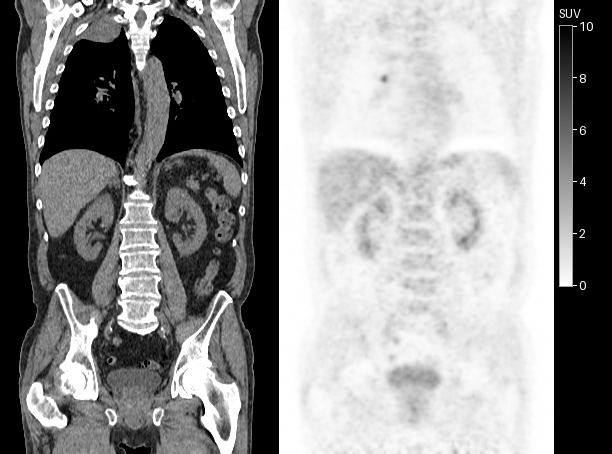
18F-FDG PET/CT, coronal reformat; CT on the left, PET in inverted gray scale on the right.
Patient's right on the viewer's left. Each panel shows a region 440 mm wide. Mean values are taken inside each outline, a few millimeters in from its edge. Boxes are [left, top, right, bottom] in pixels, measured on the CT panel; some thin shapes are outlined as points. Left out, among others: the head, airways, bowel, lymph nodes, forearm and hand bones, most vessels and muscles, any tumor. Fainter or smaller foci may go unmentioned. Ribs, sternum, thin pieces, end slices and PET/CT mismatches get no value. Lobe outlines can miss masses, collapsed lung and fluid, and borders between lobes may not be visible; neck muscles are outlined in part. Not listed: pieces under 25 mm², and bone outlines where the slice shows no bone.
The plane lies in the back part of the trunk.
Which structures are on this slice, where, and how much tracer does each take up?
Right adrenal gland at [108, 173, 119, 187]. Urinary bladder [107, 368, 159, 389]: peak SUV 4.3 in this picture. The left kidney is at [164, 188, 206, 254], SUVmean 2.5. The right kidney is at [74, 193, 113, 260], SUVmean 2.5. Liver, [39, 150, 116, 237], SUVmean 2.2. The left lower lobe is at [156, 69, 241, 166], SUVmean 0.4. Right lower lobe, [40, 41, 133, 166], SUVmean 0.5. Left upper lobe [151, 15, 220, 87]: SUVmean 0.5. The right upper lobe is at [105, 30, 129, 67], SUVmean 1.0. Pancreas at [187, 182, 198, 190]. The spleen is at outline 188,150 204,150 229,161 239,174 239,192 232,196 225,190 221,174 215,170 206,157 177,155 170,158, SUVmean 1.7. Stomach at [175, 159, 180, 164] and [165, 163, 169, 168]. The aorta is at [134, 58, 169, 181], SUVmean 1.7. The left iliac vein is at [156, 311, 169, 333], SUVmean 2.1. Portal and splenic vein at [189, 176, 192, 181]. Left gluteus medius, [222, 306, 242, 376], SUVmean 1.0. The right gluteus medius is at [30, 295, 61, 384], SUVmean 0.8. Left gluteus minimus [208, 326, 228, 380]: SUVmean 0.9. Right gluteus minimus, outline 65,328 68,328 70,338 66,355 55,374 47,380 42,380 57,352 60,338, SUVmean 0.9. Left iliopsoas, outline 159,227 162,227 164,239 171,253 171,260 174,263 182,287 184,298 183,320 188,321 191,317 199,315 205,310 207,304 210,302 211,304 209,316 206,320 183,340 179,339 177,335 177,321 170,316 164,305 163,268 159,262 161,250 161,244 158,241, SUVmean 0.9. The right psoas is at [93, 229, 117, 301], SUVmean 0.9. Right iliopsoas, [73, 296, 90, 322], SUVmean 0.7. The left ilium and acetabulum are at outline 219,291 224,291 229,295 231,301 226,304 210,332 206,351 206,357 210,362 209,370 194,369 181,376 179,379 180,384 185,386 190,397 181,397 180,395 172,397 173,373 181,352 181,345 207,320, SUVmean 0.7. The left inferior pubic (ischiopubic) ramus is at [153, 407, 163, 425], SUVmean 0.7. Right ilium and acetabulum, [55, 283, 97, 399], SUVmean 0.8. Right inferior pubic (ischiopubic) ramus [104, 409, 115, 425]: SUVmean 0.8. Sacrum at outline 120,323 122,323 122,324 123,325 128,325 129,326 133,326 133,327 134,328 151,328 151,329 150,330 150,331 143,331 142,332 142,333 137,333 137,332 136,331 132,331 132,330 131,329 127,329 127,328 126,327 125,327 125,326 124,325 122,325 121,324 120,324. Left clavicle: [187, 0, 198, 7]. Right clavicle: [81, 0, 91, 5]. The left femur is at [182, 366, 240, 453], SUVmean 0.5. Right femur, [26, 383, 66, 429] and [60, 370, 85, 395], SUVmean 0.4. Left humerus, [210, 0, 238, 14], SUVmean 0.3. Right humerus [42, 0, 63, 12]: SUVmean 0.4. Left scapula, outline 211,11 218,15 232,13 234,44 244,73 245,108 242,113 238,110 235,75 231,60 222,34 211,16 and [195, 0, 202, 12], SUVmean 0.9. The right scapula is at outline 75,2 81,2 83,10 79,16 70,14 59,30 44,71 40,106 39,110 36,110 33,100 34,75 43,53 47,27 46,15 47,13 58,13 64,7 64,4 72,6, SUVmean 0.9. The vertebrae (parts of 13 levels) are at [133, 0, 147, 5] and [113, 0, 136, 14] and [143, 0, 168, 14] and [123, 15, 152, 33] and [130, 36, 149, 48] and [133, 51, 147, 65] and [136, 64, 143, 70] and [123, 176, 131, 179] and [126, 180, 135, 183] and [129, 189, 147, 198] and [120, 203, 155, 222] and [120, 229, 157, 249] and [120, 251, 158, 273] and [118, 276, 160, 297] and [118, 300, 157, 322], SUVmean 1.8. The right ribs are at [115, 15, 123, 22] and [76, 24, 86, 35] and [64, 45, 71, 53] and [56, 66, 63, 74] and [50, 84, 57, 93] and [46, 99, 52, 110] and [43, 116, 48, 127] and [38, 135, 43, 147] and [35, 163, 39, 175] and [36, 199, 40, 207] and [44, 233, 47, 239]. The left ribs are at [155, 17, 161, 23] and [193, 26, 204, 37] and [151, 30, 155, 37] and [208, 51, 216, 59] and [216, 68, 223, 78] and [222, 86, 229, 97] and [227, 107, 234, 117] and [233, 128, 239, 136] and [238, 146, 243, 157] and [241, 174, 246, 183] and [240, 206, 243, 215] and [233, 240, 235, 245].
On PET there is increased uptake at [126, 375, 130, 378], [133, 379, 136, 380] and [148, 381, 152, 382], in or next to the urinary bladder (highest among them: peak SUV 4.3 in this picture). On PET there is increased uptake at [181, 236, 187, 243] and [196, 223, 197, 230], in or next to the left kidney (brightest of these: peak SUV 5.3 in this picture). Increased uptake in or close to the right kidney lies at [86, 244, 89, 249] and [99, 206, 103, 211]; highest among them: peak SUV 4.6 in this picture.
A focus of increased uptake lies in the right lung field, in or next to the right lower lobe, at [102, 75, 107, 82]; peak SUV 5.3 in this picture.